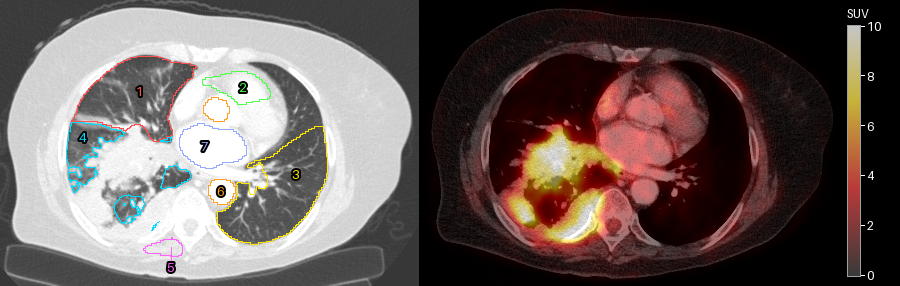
PET/CT with FDG, axial slice (lung window); left: CT; right: fused PET/CT.
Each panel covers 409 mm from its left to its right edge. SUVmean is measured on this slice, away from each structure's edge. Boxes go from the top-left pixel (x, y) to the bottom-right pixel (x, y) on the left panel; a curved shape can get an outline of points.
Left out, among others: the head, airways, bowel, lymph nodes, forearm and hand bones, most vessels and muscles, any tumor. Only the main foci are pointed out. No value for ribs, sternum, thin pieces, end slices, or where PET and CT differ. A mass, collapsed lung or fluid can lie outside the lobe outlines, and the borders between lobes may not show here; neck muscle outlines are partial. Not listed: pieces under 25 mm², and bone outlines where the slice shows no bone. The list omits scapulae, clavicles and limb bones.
Thoracic level.
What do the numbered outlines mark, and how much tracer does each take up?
1: middle lobe of the right lung, mean SUV 0.8
2: right ventricle, mean SUV 2.1
3: lower lobe of the left lung, mean SUV 0.6
4: lower lobe of the right lung, mean SUV 0.8
5: right paraspinal muscles, mean SUV 1.3
6: aorta, mean SUV 2.5
7: left atrium, mean SUV 2.7
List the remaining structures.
Upper lobe of the left lung: outline (250, 62) (273, 63) (292, 74) (315, 100) (323, 123) (308, 128) (272, 155) (259, 159) (284, 136) (290, 119) (279, 86); mean SUV 0.3
Heart muscle: (237, 99) to (289, 152); mean SUV 2.1
Right atrium: (171, 80) to (202, 119); mean SUV 3.6
Left ventricle: (257, 120) to (269, 130) and (234, 113) to (239, 124)
Left paraspinal muscles: (193, 240) to (230, 258); mean SUV 0.9
Sternum: (193, 49) to (218, 61)
Vertebrae (parts of two levels): (173, 188) to (209, 233) and (179, 236) to (199, 250)
Right ribs: (82, 62) to (113, 92) and (59, 122) to (67, 167) and outline (70, 202) (76, 205) (82, 215) (89, 220) (96, 235) (109, 244) (94, 238) (77, 221) and outline (167, 215) (171, 217) (173, 222) (166, 233) (152, 241) (139, 241) (156, 230) (164, 222)
Left ribs: (290, 68) to (318, 99) and (327, 126) to (335, 164) and outline (316, 203) (319, 203) (316, 215) (304, 232) (289, 244) (280, 247) (288, 241) (297, 226) (307, 218) and outline (212, 215) (219, 230) (233, 240) (236, 245) (227, 244) (210, 233) (207, 222)
Increased uptake in the chest, right of the midline, next to the lower lobe of the right lung and the middle lobe of the right lung covers (83, 125) to (200, 244) (peak above the display maximum of SUV 10).